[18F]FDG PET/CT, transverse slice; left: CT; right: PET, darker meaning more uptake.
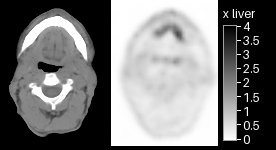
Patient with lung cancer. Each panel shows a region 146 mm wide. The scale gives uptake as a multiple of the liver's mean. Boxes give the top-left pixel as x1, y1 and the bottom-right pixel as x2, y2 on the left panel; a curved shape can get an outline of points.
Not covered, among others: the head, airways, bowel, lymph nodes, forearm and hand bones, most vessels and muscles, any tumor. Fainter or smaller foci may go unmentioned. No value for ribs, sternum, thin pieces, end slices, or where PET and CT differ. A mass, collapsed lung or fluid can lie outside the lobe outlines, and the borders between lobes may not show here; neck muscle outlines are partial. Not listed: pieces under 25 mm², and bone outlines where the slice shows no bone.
Level of the upper cervical spine.
The cervical vertebra is at x1=45 y1=74 x2=57 y2=85 and outline 68,79 72,81 71,88 53,109 51,104 35,94 34,89 30,86 33,83 34,87 39,88 44,96 54,98 68,84.
There is a focus of increased uptake at the level of the upper neck, over 4 cm in front of the spine (peak uptake 2.8 times the liver's mean), at x1=44 y1=24 x2=72 y2=40. There is a focus of increased uptake at the level of the upper neck, left of the midline, in front of the spine (peak uptake 1.6 times the liver's mean), at x1=62 y1=59 x2=67 y2=62.